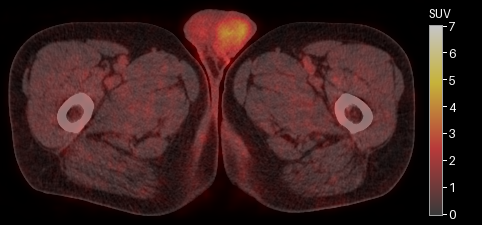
18F-FDG PET/CT, axial view; PET fused with CT.
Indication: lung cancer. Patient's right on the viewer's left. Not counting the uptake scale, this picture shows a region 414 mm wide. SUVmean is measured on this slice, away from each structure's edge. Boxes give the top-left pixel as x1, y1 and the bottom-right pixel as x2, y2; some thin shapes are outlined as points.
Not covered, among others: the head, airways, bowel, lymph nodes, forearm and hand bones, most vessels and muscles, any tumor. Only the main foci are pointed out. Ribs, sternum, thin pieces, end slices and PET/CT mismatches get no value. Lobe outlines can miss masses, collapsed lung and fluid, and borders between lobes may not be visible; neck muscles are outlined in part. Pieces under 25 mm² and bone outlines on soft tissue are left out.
Upper thighs.
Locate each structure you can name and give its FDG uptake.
Left gluteus maximus, x1=289 y1=142 x2=359 y2=192, SUVmean 0.6. Right gluteus maximus x1=68 y1=144 x2=151 y2=192: SUVmean 0.6. Left femur x1=335 y1=93 x2=372 y2=133: SUVmean 0.9. The right femur is at x1=57 y1=93 x2=93 y2=133, SUVmean 0.9.